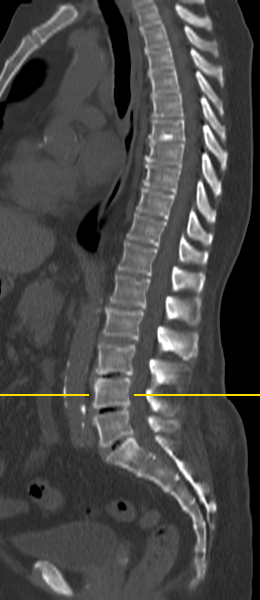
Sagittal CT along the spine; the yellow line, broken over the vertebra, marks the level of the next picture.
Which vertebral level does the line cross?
Level: L4.
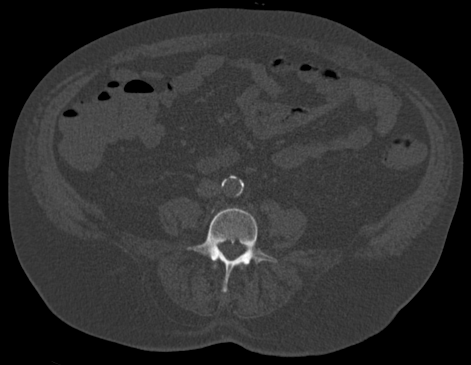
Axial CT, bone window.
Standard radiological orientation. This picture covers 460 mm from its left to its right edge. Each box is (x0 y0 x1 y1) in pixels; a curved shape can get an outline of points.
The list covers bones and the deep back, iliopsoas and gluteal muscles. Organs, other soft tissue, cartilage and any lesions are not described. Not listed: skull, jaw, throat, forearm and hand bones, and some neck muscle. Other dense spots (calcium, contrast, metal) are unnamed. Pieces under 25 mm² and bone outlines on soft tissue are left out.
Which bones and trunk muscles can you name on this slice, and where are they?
Labeled structures:
L4 vertebra: outline 227,208 238,208 254,218 257,224 254,249 275,261 256,263 251,258 249,263 235,264 224,292 224,262 220,258 211,260 209,255 188,247 203,244 207,240 210,222 219,211
Left deep back muscles: (233 264 300 315)
Right deep back muscles: (159 256 220 312)
Left psoas: (264 202 303 246)
Right psoas: (162 198 203 230)